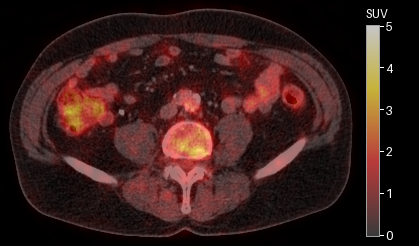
18F-FDG PET/CT, axial slice; fused image.
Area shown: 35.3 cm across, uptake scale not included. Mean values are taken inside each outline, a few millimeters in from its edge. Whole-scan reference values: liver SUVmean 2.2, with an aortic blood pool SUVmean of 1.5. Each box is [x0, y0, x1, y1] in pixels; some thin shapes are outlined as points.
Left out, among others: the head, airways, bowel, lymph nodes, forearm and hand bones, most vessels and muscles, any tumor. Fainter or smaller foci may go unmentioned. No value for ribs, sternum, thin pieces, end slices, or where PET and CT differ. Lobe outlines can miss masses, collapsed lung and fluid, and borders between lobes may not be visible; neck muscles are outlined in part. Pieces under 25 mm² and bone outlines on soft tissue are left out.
Level of the iliac crests.
[{"structure": "aorta", "location": "[182, 91, 198, 105]"}, {"structure": "left common iliac artery", "location": "[186, 99, 198, 110]"}, {"structure": "right common iliac artery", "location": "[176, 94, 187, 104]"}, {"structure": "IVC", "location": "[160, 103, 176, 118]"}, {"structure": "left paraspinal muscles", "location": "[194, 176, 249, 218]", "uptake": "mean SUV 0.7"}, {"structure": "right paraspinal muscles", "location": "[123, 177, 179, 218]", "uptake": "mean SUV 0.8"}, {"structure": "left psoas muscle", "location": "[217, 115, 249, 161]", "uptake": "mean SUV 0.6"}, {"structure": "right psoas muscle", "location": "[116, 123, 155, 161]", "uptake": "mean SUV 0.7"}, {"structure": "left iliac bone", "location": "outline 303,137 307,141 286,165 270,175 258,179 254,176 259,169", "uptake": "mean SUV 1.0"}, {"structure": "right iliac bone", "location": "outline 62,156 73,157 109,174 116,180 116,184 97,181 85,175 69,165"}, {"structure": "vertebrae (parts of two levels)", "location": "[162, 122, 212, 158] and [162, 166, 170, 178] and [171, 168, 202, 213]", "uptake": "mean SUV 2.2"}]